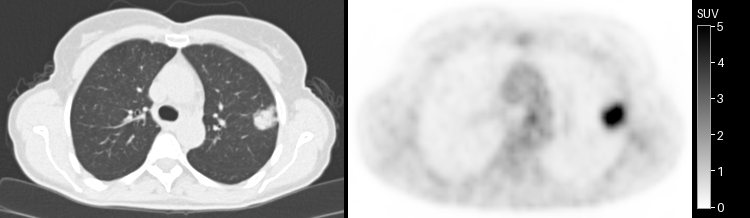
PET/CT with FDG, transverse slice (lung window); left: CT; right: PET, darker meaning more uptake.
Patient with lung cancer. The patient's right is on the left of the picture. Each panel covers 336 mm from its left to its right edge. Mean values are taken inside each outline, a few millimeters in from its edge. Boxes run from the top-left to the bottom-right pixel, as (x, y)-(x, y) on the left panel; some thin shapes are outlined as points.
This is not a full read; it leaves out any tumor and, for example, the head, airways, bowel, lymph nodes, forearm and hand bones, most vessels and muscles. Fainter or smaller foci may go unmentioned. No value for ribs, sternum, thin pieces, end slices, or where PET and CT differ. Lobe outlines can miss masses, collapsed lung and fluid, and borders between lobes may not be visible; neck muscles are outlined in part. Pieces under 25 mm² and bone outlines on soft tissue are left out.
The slice passes through the chest.
On this slice:
- Left lower lobe: (187, 154)-(257, 184)
- Right lower lobe: outline (147, 152) (144, 161) (135, 170) (120, 178) (104, 181) (95, 176) (120, 171)
- Left upper lobe: (181, 45)-(276, 170); SUVmean about 0.4
- Right upper lobe: (70, 38)-(175, 174); SUVmean about 0.4
- Aorta: (161, 65)-(195, 102) and (176, 117)-(204, 147); SUVmean about 1.6
- Left deep back muscles: (173, 177)-(201, 196); SUVmean about 0.8
- Right deep back muscles: (133, 177)-(163, 194); SUVmean about 1.0
- Left scapula: (260, 132)-(312, 191)
- Right scapula: outline (37, 126) (46, 128) (48, 148) (53, 161) (80, 190) (77, 190) (50, 160) (44, 137) (34, 131)
- Sternum: (166, 34)-(188, 47)
- Vertebrae (parts of two levels): (152, 134)-(181, 159) and (150, 166)-(161, 171) and (172, 166)-(180, 171) and (149, 169)-(181, 190)
- Right ribs: (65, 98)-(71, 134) and (70, 154)-(78, 171) and (125, 156)-(152, 183) and (85, 179)-(106, 190)
- Left ribs: (276, 92)-(285, 124) and (272, 146)-(280, 164) and (180, 156)-(216, 186) and (244, 172)-(263, 187)
Focal uptake in the left lung field, in or next to the left upper lobe, at (254, 104)-(276, 127): peak over SUV 5, where the scale ends.